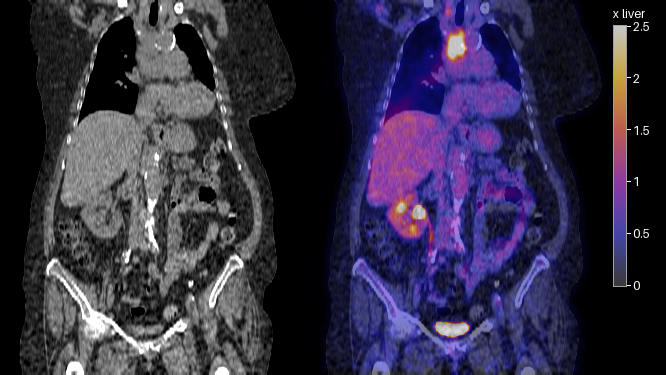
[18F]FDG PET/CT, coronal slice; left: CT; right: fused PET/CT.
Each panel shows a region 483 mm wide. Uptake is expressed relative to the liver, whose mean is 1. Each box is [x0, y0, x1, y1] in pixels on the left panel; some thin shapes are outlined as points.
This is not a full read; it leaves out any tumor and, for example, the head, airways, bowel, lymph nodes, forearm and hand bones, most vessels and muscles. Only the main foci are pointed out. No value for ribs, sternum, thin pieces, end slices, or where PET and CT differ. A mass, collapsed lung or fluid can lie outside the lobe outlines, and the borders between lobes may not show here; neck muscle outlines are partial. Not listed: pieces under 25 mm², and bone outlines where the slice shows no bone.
The plane lies in the middle of the trunk.
Bladder [128, 325, 162, 336]: peak above the display maximum of 2.5 x liver. Right kidney, [81, 191, 121, 236], about 1.5 x liver. Liver [61, 109, 138, 205]: here 1.0 times the whole liver's mean. Lower lobe of the right lung [78, 91, 136, 121]: about 0.6 x liver. The middle lobe of the right lung is at [87, 72, 137, 96], about 0.6 x liver. Upper lobe of the left lung, [174, 25, 214, 90], about 0.3 x liver. Upper lobe of the right lung [92, 19, 135, 74]: about 0.3 x liver. Pancreas [174, 159, 194, 171]: about 0.5 x liver. Stomach with its contents, [161, 122, 195, 152], about 0.8 x liver. Left lobe of the thyroid at [159, 0, 167, 18]. Right lobe of the thyroid at [141, 0, 149, 21]. Heart muscle at outline 180,81 198,81 199,84 204,84 205,87 208,87 214,97 214,105 209,115 199,115 198,118 194,118 193,115 187,115 186,118 184,115 169,115 169,112 166,111 166,106 169,109 176,109 177,112 202,112 209,105 209,97 204,93 201,86 177,86. The left atrium is at [150, 84, 173, 102]. The right atrium is at [139, 94, 156, 108], about 0.8 x liver. Left ventricle [168, 87, 208, 111]: about 0.7 x liver. Aorta [144, 147, 160, 205] and [158, 31, 173, 49]: about 0.9 x liver. Left common iliac artery: [148, 234, 158, 252]. Left external iliac artery: [189, 294, 193, 302]. Right iliac artery at [121, 250, 129, 261]. Right external iliac artery at [107, 284, 112, 293]. Left common iliac vein at [137, 237, 148, 252]. Left external iliac or femoral vein: [185, 300, 193, 311]. The right common iliac vein is at [128, 237, 137, 249]. Right external iliac vein: [106, 294, 113, 308]. IVC outline 138,100 138,105 141,109 146,109 147,112 152,112 153,109 154,118 151,119 150,124 145,125 140,134 140,152 138,153 138,168 135,175 137,186 135,190 132,190 128,183 128,153 133,144 139,140 139,119 135,111 and [130, 197, 138, 233]: about 0.9 x liver. Portal or splenic vein: [172, 156, 175, 161]. Pulmonary artery, [150, 50, 187, 74], about 0.8 x liver. Left gluteus medius, [230, 275, 244, 308], about 0.3 x liver. The right gluteus medius is at [47, 281, 62, 327], about 0.3 x liver. The left gluteus minimus is at [218, 278, 235, 315], about 0.3 x liver. The right gluteus minimus is at [58, 281, 74, 321], about 0.3 x liver. The left iliopsoas muscle is at outline 222,266 222,274 212,287 207,303 217,322 215,340 208,346 205,340 203,322 196,308 196,303 207,284 210,284 218,272 221,271, about 0.3 x liver. Right iliopsoas muscle, [73, 278, 105, 311] and [81, 341, 90, 358], about 0.4 x liver. Left iliac bone outline 230,256 238,256 241,259 241,268 235,268 228,275 211,308 209,305 211,294 219,278 224,274: about 0.6 x liver. The left pubis is at outline 177,322 186,322 186,327 183,330 174,330 171,336 168,336 167,340 163,341 157,352 155,349 150,349 152,341 160,341 163,334 169,328 172,328 173,325 176,325. The right iliac bone, acetabulum and superior pubic ramus are at outline 51,259 57,259 66,277 76,284 94,312 102,312 102,315 106,319 111,319 126,337 132,337 132,340 136,341 137,344 148,344 148,349 145,352 139,352 132,343 126,340 122,333 102,333 96,324 92,324 91,321 85,321 82,318 80,303 67,290 63,281 59,280 55,274 47,274 46,269, about 0.6 x liver. The left clavicle is at [174, 3, 182, 15]. Right clavicle at [118, 0, 126, 5]. Left femur: [216, 366, 228, 374]. Right femur, [85, 322, 101, 336] and [67, 362, 83, 374], about 0.3 x liver. Right ribs: [116, 16, 121, 21] and [101, 31, 105, 36] and [94, 47, 96, 52] and [90, 62, 93, 68] and [85, 75, 88, 80] and [81, 87, 84, 96] and [77, 100, 81, 108] and [74, 119, 77, 124] and [67, 134, 69, 143] and [62, 159, 64, 168]. Left ribs: [183, 19, 190, 24] and [198, 31, 201, 40] and [207, 50, 210, 58] and [213, 66, 215, 74] and [216, 94, 220, 99] and [221, 106, 225, 111] and [224, 122, 226, 127] and [229, 141, 231, 149].
On PET there is increased uptake at [91, 203, 99, 211], [106, 206, 118, 218] and [106, 225, 107, 230], in or next to the right kidney (brightest of these: peak above the display maximum of 2.5 x liver).
Focal uptake in the chest, left of the midline, next to the aorta, at [140, 28, 159, 61]: peak above the display maximum of 2.5 x liver. A focus of increased uptake lies in the right lobe of the thyroid, at [141, 9, 143, 11]; up to 1.4 x liver.